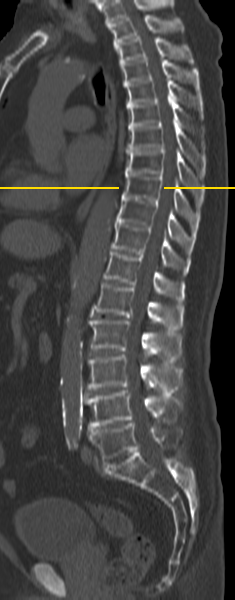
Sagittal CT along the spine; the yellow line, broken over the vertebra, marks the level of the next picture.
Level: T9.
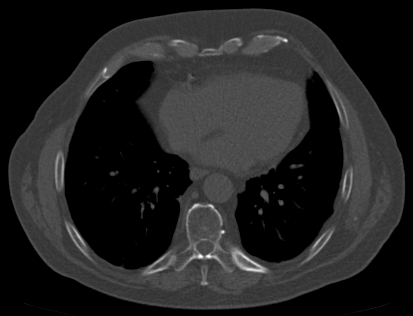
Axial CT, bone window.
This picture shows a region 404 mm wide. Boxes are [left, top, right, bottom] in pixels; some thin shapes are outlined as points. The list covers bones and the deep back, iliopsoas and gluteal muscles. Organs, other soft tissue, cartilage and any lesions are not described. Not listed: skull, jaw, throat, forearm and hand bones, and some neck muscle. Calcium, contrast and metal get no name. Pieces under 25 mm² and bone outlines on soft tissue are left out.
| Structure | Location |
|---|---|
| part of T8 | [201, 264, 206, 283] |
| T9 vertebra | [172, 204, 234, 271] |
| left 6th rib | [329, 84, 348, 128] |
| left 7th rib | [341, 169, 351, 202] |
| left 8th rib | [300, 229, 332, 265] |
| left 9th rib | [229, 247, 270, 273] |
| right 6th rib | [86, 67, 109, 97] |
| right 7th rib | [55, 152, 63, 191] |
| right 8th rib | [66, 223, 94, 262] |
| right 9th rib | [141, 253, 173, 275] |
| left deep back muscles | [209, 264, 254, 288] |
| right deep back muscles | [153, 266, 199, 286] |